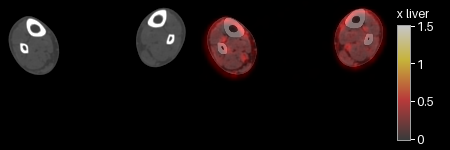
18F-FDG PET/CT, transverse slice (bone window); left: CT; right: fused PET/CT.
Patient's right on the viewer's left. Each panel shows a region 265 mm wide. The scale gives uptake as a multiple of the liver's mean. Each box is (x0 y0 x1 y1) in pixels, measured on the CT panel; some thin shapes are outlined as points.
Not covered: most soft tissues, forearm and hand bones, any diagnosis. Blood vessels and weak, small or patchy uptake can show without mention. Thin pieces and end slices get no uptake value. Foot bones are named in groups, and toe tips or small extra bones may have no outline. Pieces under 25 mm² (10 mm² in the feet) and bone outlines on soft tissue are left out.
Lower legs.
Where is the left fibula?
At (166 33 174 44).
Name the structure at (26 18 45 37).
Right tibia, mean uptake 0.2 times the liver's.
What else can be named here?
Left tibia: (148 9 167 28); mean uptake 0.1 times the liver's
Right fibula: (20 42 28 53)